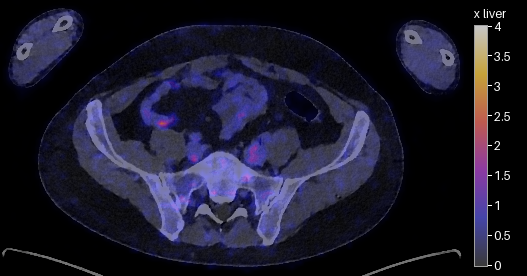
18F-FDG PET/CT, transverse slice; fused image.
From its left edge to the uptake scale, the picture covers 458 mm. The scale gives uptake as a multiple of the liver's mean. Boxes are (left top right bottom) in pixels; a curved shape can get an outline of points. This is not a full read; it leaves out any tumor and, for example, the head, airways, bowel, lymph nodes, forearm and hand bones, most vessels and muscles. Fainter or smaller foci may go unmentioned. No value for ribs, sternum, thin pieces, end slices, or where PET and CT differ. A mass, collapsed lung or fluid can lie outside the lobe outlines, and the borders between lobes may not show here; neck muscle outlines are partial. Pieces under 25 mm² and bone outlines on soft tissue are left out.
Pelvis.
[{"structure": "left iliac artery", "location": "(261 132 268 140)"}, {"structure": "right iliac artery", "location": "(189 132 200 142)"}, {"structure": "left iliac vein", "location": "(245 144 265 163)", "uptake": "mean uptake 1.2 times the liver's"}, {"structure": "right iliac vein", "location": "(186 143 200 159)"}, {"structure": "left deep back muscles", "location": "(226 218 254 245)", "uptake": "mean uptake 0.2 times the liver's"}, {"structure": "right deep back muscles", "location": "(185 217 216 243)", "uptake": "mean uptake 0.3 times the liver's"}, {"structure": "left gluteus medius", "location": "outline 371,137 376,141 376,160 367,179 304,222 289,225 286,214 303,186 353,163", "uptake": "mean uptake 0.3 times the liver's"}, {"structure": "right gluteus medius", "location": "outline 77,135 87,138 104,160 147,189 156,204 156,219 149,219 133,203 86,171 75,148", "uptake": "mean uptake 0.3 times the liver's"}, {"structure": "left iliacus", "location": "outline 346,123 350,126 347,142 334,159 296,174 286,172 286,167 300,153 318,144 330,143", "uptake": "mean uptake 0.2 times the liver's"}, {"structure": "left psoas", "location": "(263 129 299 163)", "uptake": "mean uptake 0.2 times the liver's"}, {"structure": "right iliopsoas", "location": "(108 124 184 171)", "uptake": "mean uptake 0.2 times the liver's"}, {"structure": "left ilium", "location": "outline 358,111 366,112 369,125 357,156 341,167 315,174 302,182 281,215 280,230 274,242 262,244 258,223 264,209 278,196 287,178 311,174 342,153", "uptake": "mean uptake 0.5 times the liver's"}, {"structure": "right ilium", "location": "outline 93,99 100,100 103,124 114,151 143,171 160,174 160,185 177,206 183,221 174,240 161,233 160,209 143,178 110,161 93,144 84,124 87,103", "uptake": "mean uptake 0.5 times the liver's"}, {"structure": "sacrum", "location": "(160 152 281 214) and (196 205 221 224) and (227 208 246 220)", "uptake": "mean uptake 0.6 times the liver's"}]